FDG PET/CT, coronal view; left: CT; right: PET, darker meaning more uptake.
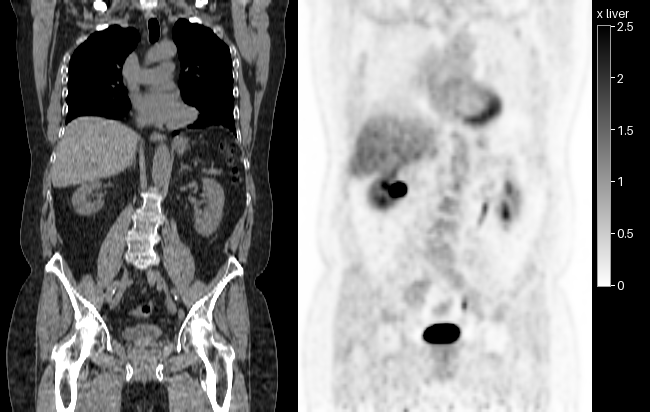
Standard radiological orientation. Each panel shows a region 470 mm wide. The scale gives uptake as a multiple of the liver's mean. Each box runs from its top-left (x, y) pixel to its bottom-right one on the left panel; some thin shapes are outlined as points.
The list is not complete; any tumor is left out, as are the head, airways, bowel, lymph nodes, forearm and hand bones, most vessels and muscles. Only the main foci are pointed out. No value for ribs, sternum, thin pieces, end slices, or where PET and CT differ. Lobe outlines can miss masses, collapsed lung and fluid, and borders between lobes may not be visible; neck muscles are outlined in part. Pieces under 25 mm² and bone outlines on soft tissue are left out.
The plane lies in the middle of the trunk.
Structures:
- Left adrenal gland: (179, 162) to (188, 174)
- Right adrenal gland: (127, 156) to (135, 168)
- Urinary bladder: (123, 325) to (160, 339); peak above 2.5 times the liver's mean, the top of the scale
- Left kidney: (194, 178) to (224, 236); mean uptake 1.0 times the liver's
- Right kidney: (72, 181) to (103, 214); mean uptake 1.6 times the liver's
- Liver: (51, 115) to (138, 186); here 1.1 times the whole liver's mean
- Left lower lobe: (190, 119) to (205, 127) and (174, 131) to (178, 133) and (230, 128) to (234, 130)
- Right lower lobe: (67, 109) to (127, 121)
- Right middle lobe: (67, 81) to (130, 111); mean uptake 0.3 times the liver's
- Left upper lobe: (173, 19) to (233, 127); mean uptake 0.2 times the liver's
- Right upper lobe: (69, 25) to (139, 83); mean uptake 0.2 times the liver's
- Pancreas: (207, 169) to (220, 174)
- Stomach: (174, 137) to (187, 152); mean uptake 0.7 times the liver's
- Myocardium: (166, 103) to (197, 130); peak uptake 2.2 times the liver's mean
- Left atrium: (137, 87) to (177, 121); mean uptake 0.8 times the liver's
- Right atrium: (137, 115) to (144, 121)
- Left ventricle: (168, 106) to (186, 121); mean uptake 1.3 times the liver's
- Aorta: (151, 144) to (170, 186) and (146, 41) to (176, 61); mean uptake 0.8 times the liver's
- Left iliac artery: (171, 290) to (177, 299)
- Left external iliac artery: (179, 309) to (183, 317)
- Right iliac artery: (106, 281) to (118, 302)
- Left iliac vein: outline (148, 268) (153, 268) (154, 272) (159, 272) (165, 281) (170, 299) (176, 309) (175, 314) (172, 314) (167, 308) (165, 290) (161, 289) (155, 280) (148, 280) (146, 274); mean uptake 0.7 times the liver's
- Right iliac vein: outline (123, 272) (127, 272) (128, 275) (126, 286) (123, 287) (120, 293) (117, 305) (115, 305) (114, 308) (110, 308) (111, 300) (114, 299) (118, 292) (118, 284) (120, 283)
- Inferior vena cava: (137, 122) to (147, 127)
- Portal and splenic vein: (201, 169) to (206, 171)
- Pulmonary artery: (137, 62) to (172, 83); mean uptake 0.7 times the liver's
- Left gluteus medius: (227, 278) to (245, 336); mean uptake 0.4 times the liver's
- Right gluteus medius: (37, 275) to (58, 345); mean uptake 0.5 times the liver's
- Left gluteus minimus: (214, 290) to (228, 336); mean uptake 0.3 times the liver's
- Right gluteus minimus: (56, 284) to (72, 336); mean uptake 0.5 times the liver's
- Left iliopsoas: outline (172, 222) (178, 239) (189, 253) (194, 284) (195, 281) (211, 281) (221, 265) (225, 265) (224, 277) (219, 281) (218, 286) (207, 292) (202, 299) (197, 299) (194, 305) (186, 305) (184, 300) (181, 299) (180, 293) (174, 286) (170, 275) (167, 274) (163, 261) (163, 231) (165, 225) (171, 225); mean uptake 0.3 times the liver's
- Right iliopsoas: outline (127, 206) (130, 209) (129, 224) (121, 261) (100, 305) (98, 308) (94, 308) (87, 299) (80, 296) (77, 289) (74, 289) (68, 275) (71, 275) (74, 281) (85, 281) (86, 278) (91, 278) (92, 281) (96, 280) (103, 243) (115, 224) (116, 218); mean uptake 0.4 times the liver's
- Left ilium and acetabulum: outline (230, 256) (233, 256) (235, 261) (238, 262) (242, 268) (242, 274) (236, 274) (235, 277) (227, 280) (218, 293) (210, 312) (210, 330) (206, 330) (205, 327) (194, 327) (190, 333) (185, 334) (185, 339) (180, 343) (178, 352) (178, 337) (187, 315) (195, 303) (198, 303) (203, 297) (207, 297) (208, 293) (211, 293) (223, 280); mean uptake 0.4 times the liver's
- Left inferior pubic (ischiopubic) ramus: (156, 365) to (162, 380)
- Right ilium and acetabulum: outline (56, 253) (60, 256) (63, 274) (68, 283) (71, 284) (74, 290) (77, 290) (80, 297) (83, 297) (96, 309) (99, 317) (104, 321) (110, 349) (107, 349) (106, 340) (102, 339) (100, 333) (94, 333) (93, 330) (88, 330) (87, 327) (85, 330) (79, 330) (76, 327) (75, 309) (66, 287) (57, 274) (54, 274) (53, 271) (46, 271) (46, 265); mean uptake 0.5 times the liver's
- Right inferior pubic (ischiopubic) ramus: (126, 365) to (131, 380)
- Left clavicle: (196, 0) to (206, 5)
- Right clavicle: (94, 0) to (105, 11)
- Left femur: (184, 325) to (234, 411); mean uptake 0.2 times the liver's
- Right femur: (52, 325) to (103, 411); mean uptake 0.3 times the liver's
- Vertebrae (parts of six levels): (140, 0) to (147, 5) and (143, 3) to (156, 8) and (138, 194) to (163, 217) and (129, 215) to (158, 239) and (127, 237) to (156, 258) and (135, 259) to (153, 267); mean uptake 0.9 times the liver's
- Right ribs: (97, 25) to (107, 30) and (77, 37) to (85, 43) and (64, 56) to (69, 61) and (61, 66) to (66, 74) and (62, 78) to (66, 83) and (62, 91) to (66, 96) and (62, 103) to (66, 114) and (59, 128) to (63, 136) and (50, 153) to (55, 161) and (47, 190) to (50, 199)
- Left ribs: (189, 19) to (200, 24) and (214, 28) to (221, 36) and (230, 47) to (234, 55) and (233, 59) to (237, 65) and (233, 72) to (237, 80) and (233, 87) to (237, 96) and (234, 106) to (238, 118) and (237, 131) to (240, 139) and (244, 159) to (248, 168) and (246, 194) to (250, 205)
On PET there is increased uptake at (206, 209) to (209, 217), in or next to the left kidney (peak uptake 2.3 times the liver's mean). Increased uptake in or close to the right kidney lies at (81, 197) to (87, 205) and (83, 181) to (108, 199); brightest of these: peak above 2.5 times the liver's mean, the top of the scale.